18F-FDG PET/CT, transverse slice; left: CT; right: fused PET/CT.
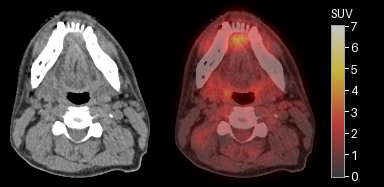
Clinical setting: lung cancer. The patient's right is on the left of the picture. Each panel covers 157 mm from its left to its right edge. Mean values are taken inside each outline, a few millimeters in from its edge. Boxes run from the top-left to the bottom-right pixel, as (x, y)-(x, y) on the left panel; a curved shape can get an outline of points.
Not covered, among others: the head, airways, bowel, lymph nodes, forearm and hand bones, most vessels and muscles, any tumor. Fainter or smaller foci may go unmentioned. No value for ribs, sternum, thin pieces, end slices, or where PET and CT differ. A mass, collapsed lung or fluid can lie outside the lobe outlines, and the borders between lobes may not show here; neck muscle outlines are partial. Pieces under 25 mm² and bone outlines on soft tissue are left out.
Level of the middle cervical spine.
On this slice:
- Cervical vertebrae (parts of two levels): (68, 106)-(87, 116) and outline (86, 112) (92, 117) (90, 119) (91, 125) (99, 123) (101, 126) (99, 136) (90, 134) (83, 139) (90, 131) (90, 124) (84, 127) (79, 125) (71, 127) (66, 124) (66, 114) (69, 114) (71, 122) (81, 125) (86, 119) and (53, 122)-(65, 134)
Focal uptake at the level of the middle of the neck, over 4 cm in front of the spine, near the midline, at (63, 33)-(84, 48): peak SUV 4.1 in this picture. A focus of increased uptake lies at the level of the middle of the neck, right of the midline, in front of the spine, at (57, 87)-(67, 98); peak SUV 3.3 in this picture. Focal uptake at the level of the middle of the neck, left of the midline, in front of the spine, at (88, 87)-(95, 94): peak SUV 2.8 in this picture.